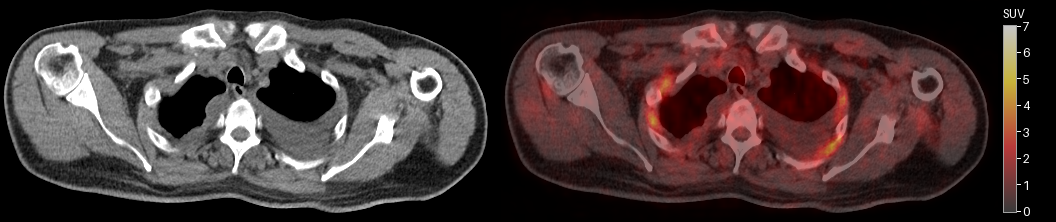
FDG PET/CT, transverse slice; CT on the left, PET fused with CT on the right.
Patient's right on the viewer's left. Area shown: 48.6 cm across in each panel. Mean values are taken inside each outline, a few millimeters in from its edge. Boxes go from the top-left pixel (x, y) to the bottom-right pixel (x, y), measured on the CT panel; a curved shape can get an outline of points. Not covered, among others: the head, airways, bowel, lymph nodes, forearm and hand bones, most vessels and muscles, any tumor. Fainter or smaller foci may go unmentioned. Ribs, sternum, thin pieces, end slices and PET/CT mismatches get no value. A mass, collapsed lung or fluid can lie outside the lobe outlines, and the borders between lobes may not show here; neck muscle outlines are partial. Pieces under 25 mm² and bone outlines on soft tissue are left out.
The slice passes through the thoracic inlet.
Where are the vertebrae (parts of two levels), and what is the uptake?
At (229, 99) to (250, 109) and (220, 112) to (259, 171); SUVmean 1.4.
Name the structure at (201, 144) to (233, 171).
Right deep back muscles, SUVmean 1.0.
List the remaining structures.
Left clavicle: (256, 26) to (290, 51); SUVmean 1.4
Right upper lobe: (160, 76) to (223, 136); SUVmean 0.8
Sternum: (246, 24) to (265, 37) and (223, 25) to (232, 32)
Left upper lobe: (258, 64) to (334, 121); SUVmean 1.0
Left scapula: outline (390, 112) (395, 114) (395, 119) (387, 143) (372, 145) (352, 164) (322, 179) (332, 166) (351, 160) (369, 143) (382, 115); SUVmean 1.0
Right ribs: (175, 64) to (194, 82) and (146, 90) to (159, 106) and (217, 116) to (223, 126) and (147, 129) to (174, 151)
Left ribs: (286, 50) to (303, 71) and (321, 72) to (337, 88) and (335, 116) to (345, 140) and (280, 155) to (320, 168)
Right clavicle: (179, 24) to (224, 48); SUVmean 1.5
Left deep back muscles: (243, 147) to (273, 175); SUVmean 0.9
Right scapula: outline (84, 73) (89, 77) (105, 127) (135, 148) (149, 164) (149, 170) (132, 149) (116, 143) (93, 114) (67, 99) (66, 95) (80, 82); SUVmean 0.8
Left humerus: (410, 67) to (441, 100); SUVmean 0.5
Right humerus: (35, 43) to (83, 94); SUVmean 0.4
There is a focus of increased uptake in the lower neck or upper chest, right of the midline, next to the right upper lobe and a right rib (peak SUV 4.2 in this picture), at (146, 110) to (157, 129). Focal uptake in the lower neck or upper chest, left of the midline, next to a left rib, at (317, 135) to (340, 158): peak SUV 4.2 in this picture. A focus of increased uptake lies in the lower neck or upper chest, right of the midline, next to a right rib, at (157, 74) to (170, 97); peak SUV 3.7 in this picture. There is a focus of increased uptake in the lower neck or upper chest, left of the midline, next to a left rib (peak SUV 3.6 in this picture), at (337, 93) to (344, 120).